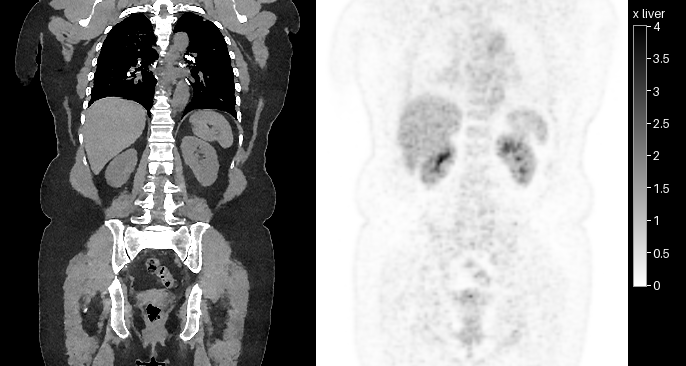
18F-FDG PET/CT, coronal reformat; CT on the left, PET in inverted gray scale on the right.
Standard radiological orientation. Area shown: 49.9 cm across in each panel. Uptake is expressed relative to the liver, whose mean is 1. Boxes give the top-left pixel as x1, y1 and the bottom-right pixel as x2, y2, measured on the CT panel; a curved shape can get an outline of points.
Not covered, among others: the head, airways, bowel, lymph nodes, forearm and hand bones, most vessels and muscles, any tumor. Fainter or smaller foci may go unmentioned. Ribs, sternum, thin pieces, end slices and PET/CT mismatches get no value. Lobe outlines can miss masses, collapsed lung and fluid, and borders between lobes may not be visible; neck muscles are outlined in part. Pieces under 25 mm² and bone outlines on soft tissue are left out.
The plane lies in the back part of the trunk.
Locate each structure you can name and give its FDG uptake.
| Structure | Location | Uptake |
|---|---|---|
| left kidney | x1=180 y1=135 x2=219 y2=185 | about 1.4 x liver |
| right kidney | x1=105 y1=147 x2=137 y2=186 | about 1.7 x liver |
| liver | x1=83 y1=95 x2=145 y2=173 | mean uptake on this slice 1.0 times the whole liver's mean |
| lower lobe of the left lung | x1=183 y1=21 x2=235 y2=116 | about 0.2 x liver |
| lower lobe of the right lung | x1=88 y1=47 x2=156 y2=114 | about 0.3 x liver |
| upper lobe of the left lung | x1=174 y1=11 x2=209 y2=45 | about 0.2 x liver |
| upper lobe of the right lung | x1=101 y1=12 x2=155 y2=53 | about 0.3 x liver |
| spleen | x1=189 y1=109 x2=232 y2=146 | about 0.8 x liver |
| aorta | x1=171 y1=80 x2=189 y2=110 and x1=173 y1=31 x2=188 y2=50 | about 0.9 x liver |
| left paraspinal muscles | x1=171 y1=0 x2=180 y2=1 | - |
| left gluteus maximus | x1=211 y1=274 x2=246 y2=365 | about 0.2 x liver |
| right gluteus maximus | x1=65 y1=255 x2=93 y2=365 | about 0.2 x liver |
| left gluteus medius | x1=202 y1=230 x2=234 y2=299 | about 0.2 x liver |
| right gluteus medius | x1=80 y1=225 x2=111 y2=294 | about 0.2 x liver |
| left gluteus minimus | x1=207 y1=289 x2=210 y2=291 | - |
| left psoas muscle | x1=174 y1=151 x2=184 y2=184 | - |
| right psoas muscle | x1=134 y1=147 x2=147 y2=189 | about 0.2 x liver |
| left iliac bone | x1=183 y1=221 x2=209 y2=273 | about 0.4 x liver |
| left pelvic bone | x1=179 y1=284 x2=201 y2=340 | about 0.3 x liver |
| right iliac bone and ischium | x1=104 y1=220 x2=129 y2=338 | about 0.3 x liver |
| sacrum | x1=124 y1=226 x2=190 y2=261 | about 0.4 x liver |
| left scapula | x1=232 y1=0 x2=246 y2=21 | - |
| right scapula | x1=79 y1=9 x2=92 y2=25 and x1=93 y1=0 x2=101 y2=6 | - |
| vertebrae (parts of 13 levels) | x1=153 y1=0 x2=172 y2=6 and x1=168 y1=4 x2=181 y2=14 and x1=145 y1=5 x2=159 y2=19 and x1=166 y1=16 x2=170 y2=18 and x1=155 y1=19 x2=170 y2=31 and x1=157 y1=32 x2=168 y2=43 and x1=157 y1=44 x2=167 y2=48 and x1=154 y1=96 x2=168 y2=108 and x1=151 y1=110 x2=171 y2=123 and x1=149 y1=126 x2=173 y2=140 and x1=148 y1=144 x2=172 y2=160 and x1=148 y1=162 x2=171 y2=174 and x1=149 y1=176 x2=154 y2=178 and x1=165 y1=181 x2=178 y2=191 and x1=143 y1=182 x2=153 y2=190 and x1=164 y1=194 x2=182 y2=209 and x1=135 y1=195 x2=152 y2=208 and x1=165 y1=210 x2=184 y2=224 and x1=130 y1=214 x2=150 y2=224 and x1=146 y1=225 x2=168 y2=230 | about 0.5 x liver |
| right ribs | outline 135,6 143,6 146,10 132,11 131,13 122,15 119,18 122,11 128,9 129,7 and x1=150 y1=16 x2=153 y2=23 and x1=104 y1=26 x2=111 y2=33 and x1=96 y1=44 x2=100 y2=50 and x1=92 y1=59 x2=95 y2=66 and x1=88 y1=74 x2=93 y2=80 and x1=86 y1=87 x2=90 y2=95 and x1=83 y1=101 x2=87 y2=109 and x1=80 y1=115 x2=83 y2=123 and x1=79 y1=135 x2=81 y2=144 and x1=82 y1=157 x2=85 y2=164 | - |
| left ribs | x1=182 y1=5 x2=204 y2=14 and x1=172 y1=16 x2=175 y2=21 and x1=214 y1=22 x2=222 y2=29 and x1=225 y1=37 x2=229 y2=44 and x1=229 y1=52 x2=234 y2=59 and x1=233 y1=69 x2=237 y2=75 and x1=235 y1=84 x2=239 y2=90 and x1=236 y1=97 x2=239 y2=105 and x1=237 y1=112 x2=240 y2=121 and x1=239 y1=135 x2=242 y2=145 and x1=230 y1=161 x2=234 y2=168 | - |
On PET there is increased uptake at x1=186 y1=142 x2=199 y2=151, x1=199 y1=157 x2=204 y2=160 and x1=204 y1=167 x2=209 y2=173, in or next to the left kidney (brightest of these: up to 2.8 x liver). On PET there is increased uptake at x1=118 y1=150 x2=133 y2=171, in or next to the right kidney (up to 3.7 x liver).